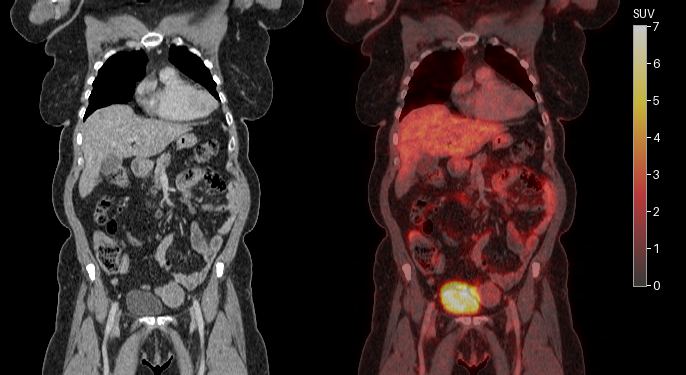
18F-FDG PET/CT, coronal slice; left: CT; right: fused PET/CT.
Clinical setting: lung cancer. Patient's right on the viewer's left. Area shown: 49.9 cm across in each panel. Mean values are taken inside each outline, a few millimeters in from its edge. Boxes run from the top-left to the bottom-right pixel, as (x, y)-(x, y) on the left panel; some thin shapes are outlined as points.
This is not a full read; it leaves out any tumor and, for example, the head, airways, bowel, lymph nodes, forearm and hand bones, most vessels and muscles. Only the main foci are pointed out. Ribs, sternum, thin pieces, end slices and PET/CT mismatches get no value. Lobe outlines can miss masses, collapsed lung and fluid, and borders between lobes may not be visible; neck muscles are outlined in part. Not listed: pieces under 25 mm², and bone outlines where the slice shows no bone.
The plane lies in the front part of the trunk.
Urinary bladder (127, 291)-(161, 314): peak above SUV 7, the top of the scale. The gallbladder is at (100, 154)-(121, 171), SUVmean 1.2. Liver, (78, 105)-(191, 198), SUVmean 2.5. The right middle lobe is at (84, 82)-(134, 117), SUVmean 0.5. Left upper lobe outline (172, 45) (186, 47) (188, 51) (201, 60) (215, 82) (215, 91) (219, 98) (212, 95) (207, 87) (190, 78) (170, 61) (169, 49): SUVmean 0.5. Right upper lobe (94, 51)-(144, 81): SUVmean 0.5. Pancreas, (152, 154)-(170, 188) and (151, 191)-(155, 194), SUVmean 1.5. Stomach (176, 133)-(196, 149) and (132, 161)-(148, 175): SUVmean 1.9. Myocardium: (186, 88)-(216, 115). Right atrium at (136, 82)-(146, 98). The left ventricle is at (197, 96)-(210, 110). The right ventricle is at (147, 69)-(199, 121), SUVmean 1.4. Left external iliac or femoral artery at (192, 298)-(203, 327). The right external iliac or femoral artery is at (105, 302)-(117, 333). Left femoral vein: (190, 307)-(195, 323). Right femoral vein at (112, 311)-(119, 331). Portal and splenic vein: (131, 137)-(137, 141). Left iliopsoas, (202, 270)-(218, 321), SUVmean 0.8. The right iliopsoas is at (93, 281)-(108, 321), SUVmean 0.8. Left ilium: (217, 262)-(222, 276). The left pubic bone near the pubic tubercle is at (158, 315)-(171, 323). Right ilium: (86, 262)-(94, 278). Right pubic bone near the pubic tubercle at (140, 317)-(153, 323). Right humerus: (51, 0)-(56, 1). Sternum at (142, 32)-(161, 46). Right ribs: (104, 51)-(114, 57) and (94, 62)-(100, 70) and (87, 77)-(93, 83) and (84, 90)-(89, 98) and (80, 107)-(84, 117) and (77, 133)-(80, 143) and (78, 157)-(80, 164). Left ribs at (178, 37)-(182, 44) and (190, 49)-(199, 55) and (205, 60)-(211, 68) and (213, 75)-(219, 83) and (219, 92)-(224, 102) and (227, 112)-(231, 125) and (229, 137)-(234, 149).
Increased uptake in or close to the urinary bladder lies at (124, 281)-(162, 312); peak above SUV 7, the top of the scale.